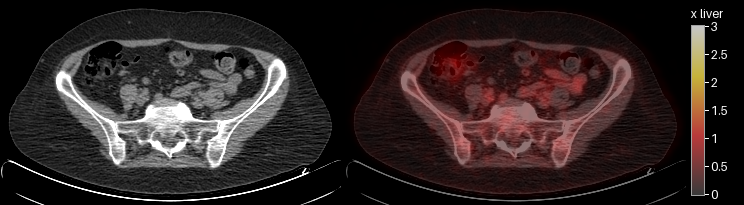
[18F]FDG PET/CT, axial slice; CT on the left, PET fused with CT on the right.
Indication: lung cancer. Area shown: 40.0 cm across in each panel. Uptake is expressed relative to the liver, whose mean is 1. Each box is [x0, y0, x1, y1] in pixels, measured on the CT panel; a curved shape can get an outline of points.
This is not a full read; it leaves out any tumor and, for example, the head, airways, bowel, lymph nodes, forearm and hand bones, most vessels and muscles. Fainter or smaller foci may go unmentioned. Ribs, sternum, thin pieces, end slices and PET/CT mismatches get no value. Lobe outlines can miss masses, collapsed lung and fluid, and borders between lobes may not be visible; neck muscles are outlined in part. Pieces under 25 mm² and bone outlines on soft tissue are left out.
The slice passes through the pelvis.
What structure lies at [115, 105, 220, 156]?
Sacrum, mean uptake 0.5 times the liver's.
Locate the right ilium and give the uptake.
Outline 61,71 69,75 72,87 89,107 114,123 117,136 124,142 124,159 118,164 110,155 108,140 100,124 77,102 58,89 56,77; mean uptake 0.5 times the liver's.
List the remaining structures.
Left gluteus maximus: [229, 151, 236, 156]
Left deep back muscles: [172, 151, 203, 167]; mean uptake 0.3 times the liver's
Right iliacus: [87, 100, 117, 118]
Right iliac vein: [137, 94, 146, 105]
Right gluteus medius: outline 63,96 78,105 97,123 106,138 106,146 67,109 62,101; mean uptake 0.3 times the liver's
Left psoas: [200, 89, 224, 108]; mean uptake 0.3 times the liver's
Left iliacus: outline 264,81 263,90 251,105 231,117 225,118 219,115 252,96
Right iliac artery: [141, 89, 147, 94]
Left iliac artery: [198, 92, 204, 96]
Left ilium: outline 275,59 284,66 285,77 277,90 233,129 219,164 211,166 207,157 208,142 218,134 222,121 240,115 259,98 268,82 269,67; mean uptake 0.4 times the liver's
Left gluteus medius: outline 282,85 286,87 285,95 272,118 238,149 229,150 229,142 236,130; mean uptake 0.2 times the liver's
Right psoas: [121, 85, 138, 106]; mean uptake 0.3 times the liver's
Right deep back muscles: [128, 150, 163, 167]; mean uptake 0.3 times the liver's
Left iliac vein: [192, 98, 202, 107]